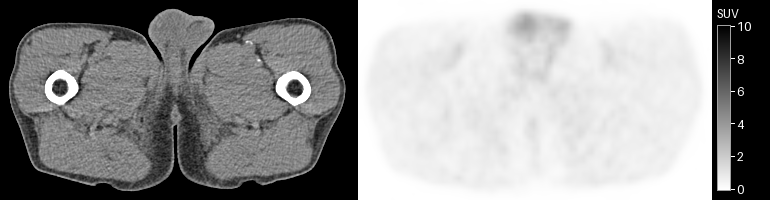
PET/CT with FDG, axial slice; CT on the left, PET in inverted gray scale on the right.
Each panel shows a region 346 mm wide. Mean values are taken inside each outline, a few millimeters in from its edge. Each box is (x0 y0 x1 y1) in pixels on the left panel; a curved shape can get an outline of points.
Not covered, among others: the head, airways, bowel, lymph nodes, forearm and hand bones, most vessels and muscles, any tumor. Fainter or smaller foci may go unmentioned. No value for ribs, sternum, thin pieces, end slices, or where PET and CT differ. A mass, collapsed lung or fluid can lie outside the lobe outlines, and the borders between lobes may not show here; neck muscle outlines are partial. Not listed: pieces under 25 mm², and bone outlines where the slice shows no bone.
Upper thighs.
[{"structure": "left gluteus maximus", "location": "(215 115 309 171)", "uptake": "SUVmean 0.7"}, {"structure": "right gluteus maximus", "location": "(39 119 143 173)", "uptake": "SUVmean 0.7"}, {"structure": "left femur", "location": "(276 71 310 105)", "uptake": "SUVmean 0.7"}, {"structure": "right femur", "location": "(45 70 77 104)", "uptake": "SUVmean 0.8"}]